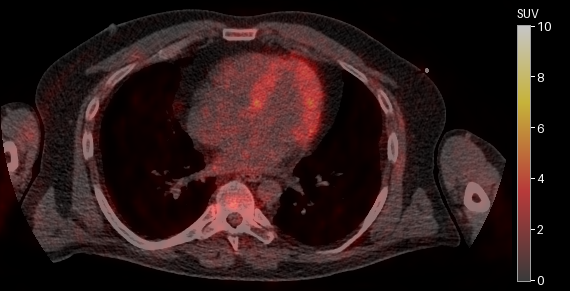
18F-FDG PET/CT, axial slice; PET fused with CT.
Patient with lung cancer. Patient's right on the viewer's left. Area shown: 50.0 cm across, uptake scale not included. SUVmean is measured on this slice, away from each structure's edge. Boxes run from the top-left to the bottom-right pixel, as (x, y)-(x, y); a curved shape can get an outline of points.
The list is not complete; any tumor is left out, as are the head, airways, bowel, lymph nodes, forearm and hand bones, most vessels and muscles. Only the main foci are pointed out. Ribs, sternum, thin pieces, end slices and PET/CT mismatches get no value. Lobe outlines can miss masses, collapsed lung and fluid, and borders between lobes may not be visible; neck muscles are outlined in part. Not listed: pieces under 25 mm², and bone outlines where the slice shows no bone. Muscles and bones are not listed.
Chest.
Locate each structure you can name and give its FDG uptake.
Left lower lobe (274, 143)-(379, 245): SUVmean 0.4. Right lower lobe (103, 144)-(214, 237): SUVmean 0.4. The right middle lobe is at (100, 64)-(191, 157), SUVmean 0.3. The left upper lobe is at (314, 72)-(380, 159), SUVmean 0.3. Myocardium outline (289, 61) (310, 67) (322, 89) (322, 109) (316, 134) (307, 148) (300, 151) (292, 151) (291, 146) (311, 114) (314, 93) (307, 75) (296, 69) (284, 72) (265, 102) (247, 119) (244, 117) (244, 109) (264, 78): SUVmean 3.1. Left atrium (217, 126)-(290, 169): SUVmean 1.4. Right atrium, (186, 87)-(242, 145), SUVmean 1.1. Left ventricle, (248, 70)-(313, 146), SUVmean 1.7. The right ventricle is at (209, 53)-(288, 112), SUVmean 1.5. The aorta is at (257, 180)-(282, 203), SUVmean 1.4.